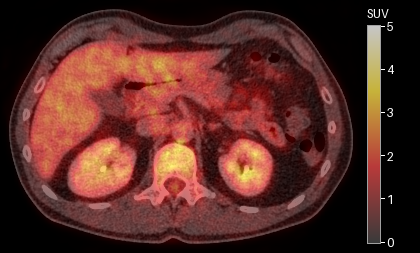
FDG PET/CT, transverse slice; PET fused with CT.
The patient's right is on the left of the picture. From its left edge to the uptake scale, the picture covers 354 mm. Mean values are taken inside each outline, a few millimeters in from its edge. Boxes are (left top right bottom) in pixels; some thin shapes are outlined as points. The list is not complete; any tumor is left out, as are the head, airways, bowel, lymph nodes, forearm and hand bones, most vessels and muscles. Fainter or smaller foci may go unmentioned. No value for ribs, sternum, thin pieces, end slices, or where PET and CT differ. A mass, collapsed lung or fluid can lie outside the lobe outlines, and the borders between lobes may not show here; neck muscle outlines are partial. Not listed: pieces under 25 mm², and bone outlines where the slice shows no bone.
Abdominal level.
Anatomy and uptake:
Left adrenal gland: (208 122 220 129)
Gallbladder: (91 87 120 112); SUVmean about 1.0, below the liver
Left kidney: (218 139 272 195); SUVmean about 2.3, similar to the liver
Right kidney: (68 136 135 197); SUVmean about 2.3, similar to the liver
Liver: outline 108,39 123,39 127,55 136,49 162,53 219,49 229,49 229,52 209,68 181,77 145,83 128,80 119,74 111,88 96,86 90,97 103,110 100,123 87,137 68,149 52,175 44,178 36,169 31,149 31,124 39,99 65,56 88,42; SUVmean about 2.1
Pancreas: (139 82 229 112); SUVmean about 1.8, similar to the liver
Stomach: (168 69 227 86); SUVmean about 1.6, below the liver
Aorta: (172 121 192 141); SUVmean about 1.9, similar to the liver
Inferior vena cava: (136 116 164 135); SUVmean about 1.5, below the liver
Portal and splenic vein: (159 92 207 108)
Left deep back muscles: (179 201 258 232); SUVmean about 0.7
Right deep back muscles: (88 202 169 229); SUVmean about 0.7
Vertebra: (135 144 214 205); SUVmean about 2.6
Right ribs: (35 76 44 91) and (24 109 29 118) and (22 145 30 160) and (42 186 55 198) and (88 202 109 208)
Left ribs: (321 87 331 103) and (329 121 334 132) and (322 159 329 175) and (289 195 303 208) and (240 206 258 212)